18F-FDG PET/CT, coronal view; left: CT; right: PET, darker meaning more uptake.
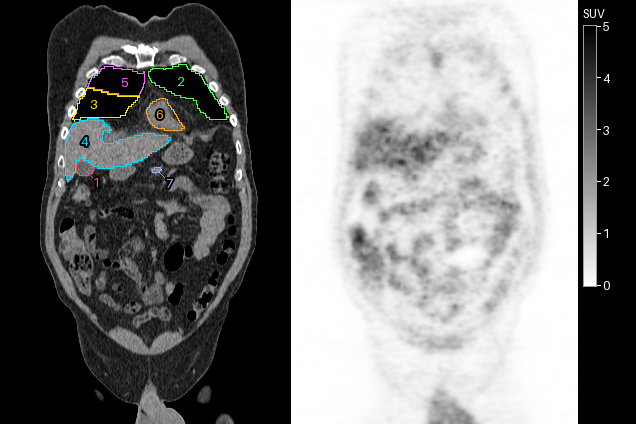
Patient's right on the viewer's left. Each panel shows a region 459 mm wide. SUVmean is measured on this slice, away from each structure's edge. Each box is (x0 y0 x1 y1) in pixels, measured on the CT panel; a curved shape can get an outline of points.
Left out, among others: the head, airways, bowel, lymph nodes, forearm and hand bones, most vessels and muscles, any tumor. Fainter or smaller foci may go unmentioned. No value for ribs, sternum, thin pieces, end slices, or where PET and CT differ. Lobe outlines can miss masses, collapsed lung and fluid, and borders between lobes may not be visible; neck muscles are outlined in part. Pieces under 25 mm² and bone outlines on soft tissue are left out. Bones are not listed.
The plane lies in the front part of the trunk.
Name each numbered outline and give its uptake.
1: gallbladder, mean SUV 1.5
2: upper lobe of the left lung, mean SUV 0.4
3: middle lobe of the right lung, mean SUV 0.5
4: liver, mean SUV 2.4
5: upper lobe of the right lung, mean SUV 0.4
6: right ventricle, mean SUV 1.3
7: pancreas
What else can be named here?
Stomach with its contents: (162 143 192 164) and (108 165 134 179); mean SUV 1.5
Further areas of uptake in the abdomen or pelvis: (66 236 69 241); SUV up to 4.2 here.